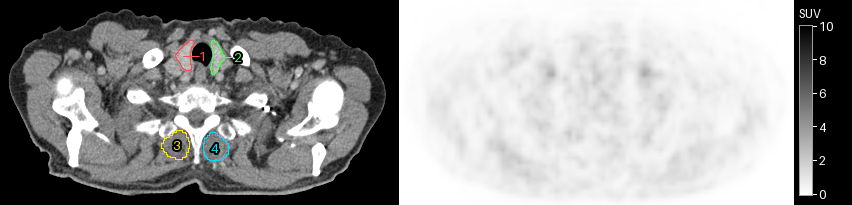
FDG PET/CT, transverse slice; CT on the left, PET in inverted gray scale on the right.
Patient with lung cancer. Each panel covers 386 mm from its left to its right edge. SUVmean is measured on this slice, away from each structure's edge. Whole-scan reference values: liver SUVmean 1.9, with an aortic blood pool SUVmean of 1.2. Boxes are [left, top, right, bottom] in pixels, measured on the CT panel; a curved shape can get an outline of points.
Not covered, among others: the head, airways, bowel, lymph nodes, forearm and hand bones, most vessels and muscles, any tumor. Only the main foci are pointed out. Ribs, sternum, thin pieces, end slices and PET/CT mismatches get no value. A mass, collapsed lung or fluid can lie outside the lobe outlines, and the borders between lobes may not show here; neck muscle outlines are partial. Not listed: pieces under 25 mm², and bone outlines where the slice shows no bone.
Level of the thoracic inlet.
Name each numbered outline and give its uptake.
1: right thyroid lobe, SUVmean 1.2, below the liver
2: left thyroid lobe
3: right deep back muscles, SUVmean 0.9
4: left deep back muscles, SUVmean 1.2
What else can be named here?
Left clavicle: [230, 46, 249, 65]; SUVmean 0.7
Right clavicle: [143, 49, 163, 68]; SUVmean 1.0
Left humerus: [309, 79, 344, 114]; SUVmean 0.5
Right humerus: [55, 75, 77, 94]
Left scapula: outline 309,106 325,115 338,115 333,126 316,134 316,140 325,149 316,175 313,174 311,152 313,141 288,132 307,116; SUVmean 0.6
Right scapula: [52, 88, 98, 166] and [99, 135, 109, 143]; SUVmean 0.5
Vertebrae (parts of two levels): [180, 89, 214, 111] and [175, 117, 185, 120] and [207, 117, 219, 122] and outline 186,120 193,129 202,127 206,120 217,121 206,130 200,140 197,162 189,132 175,122 and [160, 123, 175, 137] and [218, 124, 234, 139]; SUVmean 1.3
Right ribs: [127, 90, 150, 102] and [138, 120, 159, 132]
Left ribs: [245, 95, 266, 106] and [232, 120, 250, 134]
Focal uptake in the lower neck, left of the midline, next to the left clavicle, at [242, 68, 250, 76]: peak SUV 3.4 in this picture. Focal uptake in the lower neck, right of the midline, next to the right clavicle, at [148, 70, 155, 76]: peak SUV 3.3 in this picture.